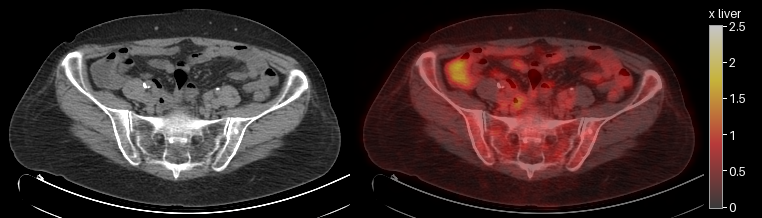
PET/CT with FDG, transverse slice; left: CT; right: fused PET/CT.
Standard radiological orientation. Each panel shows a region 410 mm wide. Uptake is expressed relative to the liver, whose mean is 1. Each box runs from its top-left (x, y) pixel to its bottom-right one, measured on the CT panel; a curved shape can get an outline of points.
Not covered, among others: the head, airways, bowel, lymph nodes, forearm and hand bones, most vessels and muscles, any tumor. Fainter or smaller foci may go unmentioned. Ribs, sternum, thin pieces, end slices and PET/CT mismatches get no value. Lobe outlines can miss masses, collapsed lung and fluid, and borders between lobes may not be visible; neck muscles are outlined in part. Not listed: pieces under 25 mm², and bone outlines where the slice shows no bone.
The slice passes through the pelvis.
Right iliac artery: (143, 78) to (152, 88). The left iliac vein is at (207, 99) to (219, 109). The right iliac vein is at (143, 94) to (152, 104). Left deep back muscles at (185, 170) to (202, 177). Right deep back muscles: (145, 164) to (170, 177). Left gluteus maximus (233, 142) to (278, 167): mean uptake 0.2 times the liver's. The right gluteus maximus is at outline (74, 126) (84, 128) (111, 144) (122, 162) (110, 159) (82, 141) (73, 133), mean uptake 0.3 times the liver's. The left gluteus medius is at (241, 97) to (306, 148), mean uptake 0.3 times the liver's. The right gluteus medius is at outline (58, 77) (64, 78) (88, 105) (109, 122) (112, 138) (107, 138) (77, 121) (62, 109) (56, 93), mean uptake 0.4 times the liver's. Left psoas (215, 87) to (238, 107): mean uptake 0.3 times the liver's. The left iliacus is at outline (279, 95) (280, 98) (277, 102) (257, 113) (244, 116) (232, 113) (248, 105) (268, 102). Right psoas, (123, 80) to (145, 100), mean uptake 0.4 times the liver's. Right iliacus at (89, 89) to (128, 108). The left ilium is at outline (294, 70) (304, 75) (307, 87) (292, 101) (249, 123) (227, 164) (221, 170) (215, 170) (212, 166) (226, 142) (230, 119) (254, 117) (278, 103) (287, 91) (291, 72), mean uptake 0.6 times the liver's. The right ilium is at outline (73, 52) (80, 55) (80, 77) (84, 87) (103, 105) (127, 111) (129, 138) (137, 154) (137, 164) (129, 162) (121, 151) (110, 117) (67, 77) (62, 62), mean uptake 0.7 times the liver's. The sacrum is at (129, 114) to (228, 177), mean uptake 0.7 times the liver's.